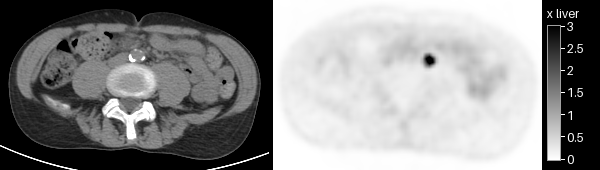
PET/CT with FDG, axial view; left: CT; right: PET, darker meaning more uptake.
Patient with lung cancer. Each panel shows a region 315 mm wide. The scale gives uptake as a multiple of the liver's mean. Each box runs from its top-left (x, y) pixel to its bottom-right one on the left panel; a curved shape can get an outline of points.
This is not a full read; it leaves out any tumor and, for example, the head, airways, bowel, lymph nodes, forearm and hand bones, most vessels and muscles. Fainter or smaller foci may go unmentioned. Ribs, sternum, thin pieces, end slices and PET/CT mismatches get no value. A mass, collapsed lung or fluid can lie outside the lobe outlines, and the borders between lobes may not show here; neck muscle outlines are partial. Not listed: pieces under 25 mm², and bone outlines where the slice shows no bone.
Abdominal level.
| Structure | Location | Uptake |
|---|---|---|
| aorta | (131, 51) to (142, 59) | - |
| inferior vena cava | (117, 54) to (125, 60) | - |
| left deep back muscles | (138, 117) to (184, 147) | mean uptake 0.3 times the liver's |
| right deep back muscles | (77, 112) to (124, 145) | mean uptake 0.3 times the liver's |
| left psoas | (156, 64) to (187, 103) | mean uptake 0.3 times the liver's |
| right psoas | (72, 61) to (107, 97) | mean uptake 0.3 times the liver's |
| vertebrae (parts of two levels) | (124, 68) to (129, 71) and (139, 69) to (148, 76) and (102, 99) to (117, 113) and (143, 102) to (155, 119) and outline (116, 107) (127, 115) (141, 109) (147, 112) (147, 118) (142, 118) (133, 124) (134, 137) (127, 136) (127, 126) (124, 122) (107, 115) | - |
Further areas of uptake in the abdomen or pelvis: (152, 55) to (161, 65); peak above 3 times the liver's mean, the top of the scale.